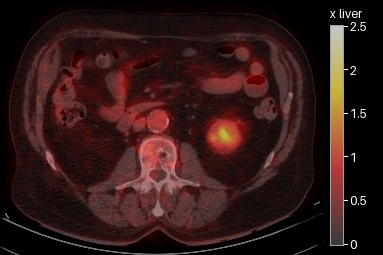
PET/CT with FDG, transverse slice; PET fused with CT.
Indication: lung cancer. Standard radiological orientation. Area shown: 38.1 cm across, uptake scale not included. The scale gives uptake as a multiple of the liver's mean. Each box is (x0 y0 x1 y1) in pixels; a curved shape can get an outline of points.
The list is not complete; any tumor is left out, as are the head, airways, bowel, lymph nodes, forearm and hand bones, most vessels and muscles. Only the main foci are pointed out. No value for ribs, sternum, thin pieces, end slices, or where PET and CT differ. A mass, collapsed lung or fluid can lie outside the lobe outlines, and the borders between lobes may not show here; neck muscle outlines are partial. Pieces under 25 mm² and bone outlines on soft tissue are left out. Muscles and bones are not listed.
Abdomen.
Left kidney, (207 119 241 151), mean uptake 1.3 times the liver's. The aorta is at (147 109 168 133), mean uptake 0.8 times the liver's. The inferior vena cava is at (133 118 145 131).